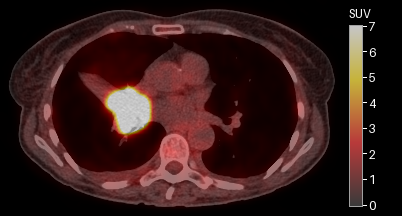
PET/CT with FDG, axial view; PET fused with CT.
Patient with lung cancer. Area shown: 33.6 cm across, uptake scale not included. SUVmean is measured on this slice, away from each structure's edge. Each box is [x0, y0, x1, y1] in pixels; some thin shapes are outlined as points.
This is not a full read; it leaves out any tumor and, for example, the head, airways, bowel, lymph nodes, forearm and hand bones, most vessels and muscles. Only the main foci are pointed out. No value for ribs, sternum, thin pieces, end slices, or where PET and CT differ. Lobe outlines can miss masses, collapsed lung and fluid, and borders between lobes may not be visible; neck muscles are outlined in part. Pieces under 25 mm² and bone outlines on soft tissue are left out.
Thoracic level.
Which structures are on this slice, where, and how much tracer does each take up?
[{"structure": "left lower lobe", "location": "[202, 95, 296, 179] and [216, 114, 229, 122]", "uptake": "SUVmean 0.5"}, {"structure": "right lower lobe", "location": "[53, 89, 164, 169]", "uptake": "SUVmean 0.5"}, {"structure": "right middle lobe", "location": "[85, 80, 99, 93]"}, {"structure": "left upper lobe", "location": "[171, 34, 293, 114]", "uptake": "SUVmean 0.4"}, {"structure": "right upper lobe", "location": "[54, 34, 172, 97]", "uptake": "SUVmean 0.8"}, {"structure": "left atrium", "location": "[156, 98, 193, 122]", "uptake": "SUVmean 1.2"}, {"structure": "aorta", "location": "[153, 63, 181, 91] and [188, 123, 215, 149]", "uptake": "SUVmean 1.3"}, {"structure": "main pulmonary artery", "location": "[182, 54, 207, 83]", "uptake": "SUVmean 1.2"}, {"structure": "left deep back muscles", "location": "[176, 183, 215, 200]", "uptake": "SUVmean 0.9"}, {"structure": "right deep back muscles", "location": "[134, 181, 165, 197]", "uptake": "SUVmean 0.8"}, {"structure": "left scapula", "location": "[282, 138, 313, 170]"}, {"structure": "right scapula", "location": "[35, 136, 61, 164]"}, {"structure": "sternum", "location": "[152, 24, 184, 34]"}, {"structure": "vertebrae (parts of two levels)", "location": "outline 174,134 187,143 189,154 185,162 191,171 198,172 207,181 209,185 205,188 189,179 171,182 160,177 147,185 140,183 143,175 159,168 162,163 160,144 166,135 and [166, 186, 173, 197]", "uptake": "SUVmean 1.9"}, {"structure": "right ribs", "location": "[51, 67, 61, 86] and [45, 104, 48, 120] and [49, 130, 58, 145] and [65, 154, 82, 174] and [103, 181, 128, 188]"}, {"structure": "left ribs", "location": "[223, 30, 233, 34] and [283, 61, 296, 82] and [297, 103, 302, 117] and [290, 132, 298, 149] and [263, 160, 281, 179] and [203, 176, 241, 188]"}]
There is a focus of increased uptake in the chest, right of the midline, next to the right lower lobe and the right upper lobe (peak above SUV 7, the top of the scale), at [104, 85, 151, 136].